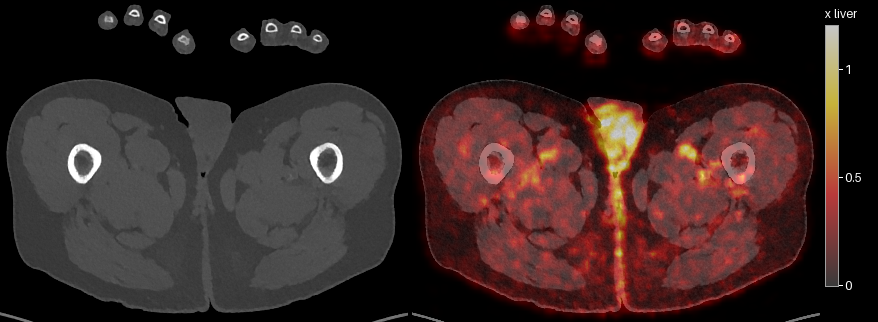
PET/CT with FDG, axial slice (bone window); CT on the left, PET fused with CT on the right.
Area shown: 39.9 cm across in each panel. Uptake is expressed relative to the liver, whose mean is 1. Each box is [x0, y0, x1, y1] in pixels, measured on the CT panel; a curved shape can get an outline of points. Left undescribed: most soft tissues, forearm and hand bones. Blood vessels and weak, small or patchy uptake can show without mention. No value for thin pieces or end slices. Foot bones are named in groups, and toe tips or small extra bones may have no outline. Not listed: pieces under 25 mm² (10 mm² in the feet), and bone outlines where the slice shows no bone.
Thigh level.
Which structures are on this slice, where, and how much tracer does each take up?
| Structure | Location | Uptake |
|---|---|---|
| left gluteus maximus | [261, 212, 342, 285] | mean uptake 0.2 times the liver's |
| right gluteus maximus | [70, 221, 163, 286] | mean uptake 0.2 times the liver's |
| left femur | [310, 140, 343, 184] | mean uptake 0.2 times the liver's |
| right femur | [67, 142, 101, 184] | mean uptake 0.3 times the liver's |
A focus of increased uptake lies between the thighs, at [185, 106, 228, 158]; peak above 1.2 times the liver's mean, the top of the scale.